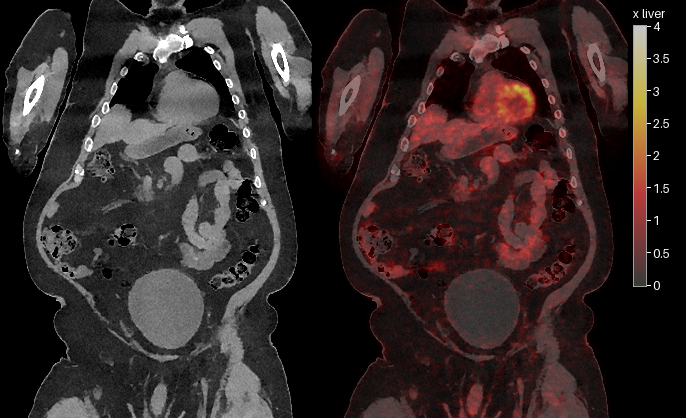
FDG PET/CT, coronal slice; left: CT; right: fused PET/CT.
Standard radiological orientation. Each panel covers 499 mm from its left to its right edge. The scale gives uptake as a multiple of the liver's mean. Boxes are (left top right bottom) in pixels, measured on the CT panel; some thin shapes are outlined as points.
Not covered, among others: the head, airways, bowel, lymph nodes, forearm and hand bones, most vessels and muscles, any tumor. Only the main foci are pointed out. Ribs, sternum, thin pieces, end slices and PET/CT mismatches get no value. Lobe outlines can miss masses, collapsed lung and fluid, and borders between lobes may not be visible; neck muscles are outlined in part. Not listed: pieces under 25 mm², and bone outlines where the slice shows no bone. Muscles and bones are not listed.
The plane lies in the front part of the trunk.
[{"structure": "bladder", "location": "(129 270 202 349)", "uptake": "up to 0.7 x liver"}, {"structure": "liver", "location": "(93 103 168 148)", "uptake": "mean uptake on this slice 0.9 times the whole liver's mean"}, {"structure": "middle lobe of the right lung", "location": "(109 79 151 104)", "uptake": "about 0.2 x liver"}, {"structure": "upper lobe of the left lung", "location": "outline 198,46 209,53 212,63 223,76 228,85 234,108 230,107 229,103 209,79 175,63 175,61", "uptake": "about 0.2 x liver"}, {"structure": "upper lobe of the right lung", "location": "(121 63 156 83)", "uptake": "about 0.2 x liver"}, {"structure": "pancreas", "location": "(135 184 150 199)"}, {"structure": "stomach with its contents", "location": "(124 124 201 157)", "uptake": "about 0.6 x liver"}, {"structure": "heart muscle", "location": "(183 81 218 119)", "uptake": "about 1.7 x liver"}, {"structure": "left ventricle", "location": "(190 86 213 114)", "uptake": "about 1.4 x liver"}, {"structure": "right ventricle", "location": "(155 71 192 124)", "uptake": "about 1.0 x liver"}]